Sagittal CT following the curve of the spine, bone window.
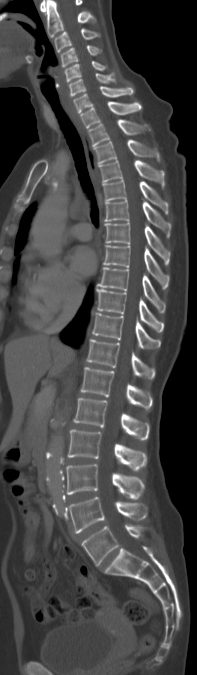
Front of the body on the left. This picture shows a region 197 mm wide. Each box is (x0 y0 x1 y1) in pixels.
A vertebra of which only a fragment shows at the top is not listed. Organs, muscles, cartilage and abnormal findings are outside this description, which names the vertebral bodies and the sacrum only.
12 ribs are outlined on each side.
Numbering runs down from C1 and counts 12 vertebrae as thoracic, with or without ribs. That leaves six lumbar vertebrae above the sacrum. Such a spine can be numbered in other ways too.
[{"structure": "C2", "location": "(46 0 62 37) (only partly shown)"}, {"structure": "C3", "location": "(55 34 69 47)"}, {"structure": "C4", "location": "(61 51 76 64)"}, {"structure": "C5", "location": "(65 65 79 78)"}, {"structure": "C6", "location": "(69 81 84 93)"}, {"structure": "C7", "location": "(75 95 89 107)"}, {"structure": "T1", "location": "(81 110 97 125)"}, {"structure": "T2", "location": "(89 126 105 142)"}, {"structure": "T3", "location": "(97 145 115 160)"}, {"structure": "T4", "location": "(100 163 121 180)"}, {"structure": "T5", "location": "(104 182 126 199)"}, {"structure": "T6", "location": "(105 202 129 220)"}, {"structure": "T7", "location": "(107 224 130 243)"}, {"structure": "T8", "location": "(105 247 130 265)"}, {"structure": "T9", "location": "(101 269 129 288)"}, {"structure": "T10", "location": "(98 290 126 312)"}, {"structure": "T11", "location": "(94 315 123 337)"}, {"structure": "T12", "location": "(88 341 118 365)"}, {"structure": "L1", "location": "(83 370 112 394)"}, {"structure": "L2", "location": "(75 398 106 424)"}, {"structure": "L3", "location": "(69 431 99 456)"}, {"structure": "L4", "location": "(67 464 97 494)"}, {"structure": "L5", "location": "(70 499 102 530)"}, {"structure": "L6", "location": "(84 529 116 561)"}, {"structure": "sacrum and coccyx", "location": "(104 547 181 664)"}]